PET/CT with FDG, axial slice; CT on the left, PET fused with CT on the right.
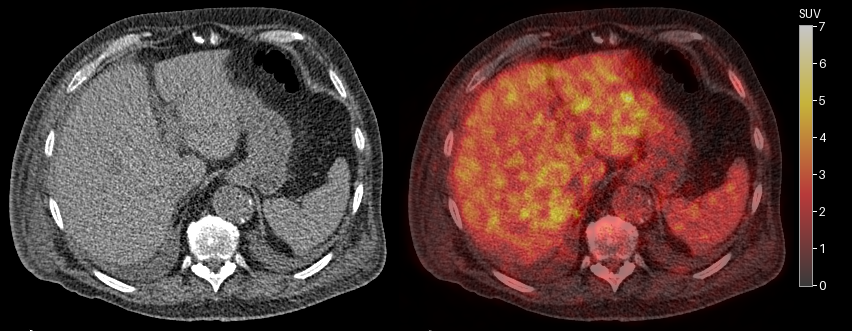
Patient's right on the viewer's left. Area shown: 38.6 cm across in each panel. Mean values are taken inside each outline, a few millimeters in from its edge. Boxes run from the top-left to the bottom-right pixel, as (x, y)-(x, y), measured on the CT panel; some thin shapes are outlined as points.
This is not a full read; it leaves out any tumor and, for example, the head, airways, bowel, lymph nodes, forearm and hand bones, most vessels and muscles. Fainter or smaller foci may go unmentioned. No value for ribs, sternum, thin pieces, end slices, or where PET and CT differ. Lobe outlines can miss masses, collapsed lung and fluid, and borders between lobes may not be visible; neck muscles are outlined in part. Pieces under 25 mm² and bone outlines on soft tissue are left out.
Abdominal level.
| Structure | Location | Uptake |
|---|---|---|
| liver | (54, 48)-(239, 263) | SUVmean 3.1 |
| spleen | (263, 158)-(350, 250) | SUVmean 2.3 |
| stomach | (228, 82)-(293, 193) | SUVmean 1.9; within 1 cm of its outline or inside it: peak SUV 5.8 in this picture |
| aorta | (212, 185)-(253, 221) | SUVmean 1.8 |
| inferior vena cava | (172, 176)-(196, 197) | SUVmean 2.5 |
| portal and splenic vein | (165, 116)-(178, 141) | - |
| left deep back muscles | (222, 276)-(281, 300) | SUVmean 0.6 |
| right deep back muscles | (152, 278)-(210, 301) | SUVmean 0.6 |
| vertebrae (parts of two levels) | (188, 216)-(238, 250) and (222, 261)-(234, 270) and (192, 262)-(208, 270) and outline (228, 268) (233, 268) (231, 274) (222, 279) (216, 290) (207, 278) (200, 277) (192, 270) (202, 270) (207, 271) (209, 275) (212, 273) (219, 275) | - |
| right ribs | (69, 73)-(85, 89) and (46, 130)-(53, 153) and (49, 198)-(62, 226) and (184, 256)-(191, 267) and (94, 270)-(134, 291) | - |
| left ribs | (329, 70)-(345, 95) and (356, 127)-(364, 147) and (354, 184)-(362, 210) and (296, 253)-(331, 277) and (235, 254)-(244, 265) | - |